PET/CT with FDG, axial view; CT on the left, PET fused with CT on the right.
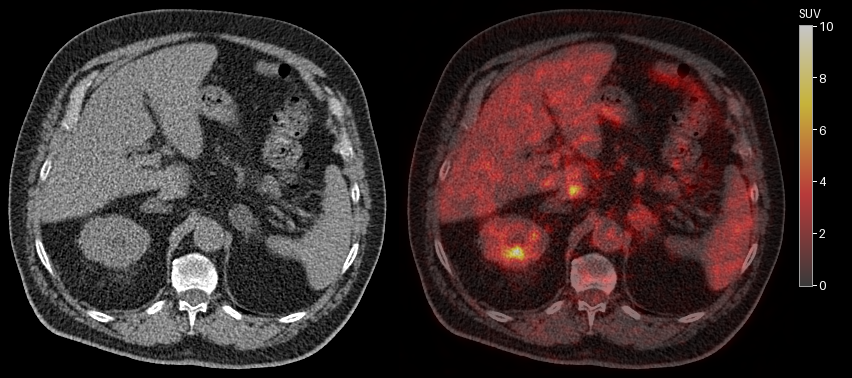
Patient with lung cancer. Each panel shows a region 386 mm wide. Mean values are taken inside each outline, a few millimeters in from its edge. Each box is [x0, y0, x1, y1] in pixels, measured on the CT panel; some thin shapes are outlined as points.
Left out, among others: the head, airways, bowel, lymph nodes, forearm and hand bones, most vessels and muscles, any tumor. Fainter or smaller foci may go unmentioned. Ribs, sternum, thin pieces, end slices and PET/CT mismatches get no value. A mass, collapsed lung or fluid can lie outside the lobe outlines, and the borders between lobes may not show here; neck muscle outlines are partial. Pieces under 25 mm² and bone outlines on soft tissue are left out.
The slice passes through the abdomen.
| Structure | Location | Uptake |
|---|---|---|
| left adrenal gland | [235, 221, 254, 240] | - |
| right adrenal gland | [139, 198, 169, 212] | - |
| right kidney | [79, 215, 149, 268] | SUVmean 3.2 |
| liver | [42, 42, 217, 221] | SUVmean 2.2 |
| pancreas | [259, 175, 278, 192] and [235, 166, 243, 181] | SUVmean 1.8 |
| spleen | [266, 164, 351, 289] | SUVmean 2.0 |
| stomach | [199, 85, 238, 128] | SUVmean 1.5; within 1 cm of its outline or inside it: peak SUV 4.1 in this picture |
| aorta | [193, 219, 225, 251] | SUVmean 1.9 |
| inferior vena cava | [155, 187, 178, 201] | - |
| portal and splenic vein | [132, 152, 160, 166] and [287, 221, 294, 228] | SUVmean 2.3 |
| left deep back muscles | [198, 312, 271, 346] | SUVmean 0.7 |
| right deep back muscles | [119, 313, 186, 342] | SUVmean 0.9 |
| vertebra | [172, 267, 215, 294] and [179, 299, 206, 325] | - |
| right ribs | [41, 161, 49, 180] and [36, 241, 52, 274] and [147, 302, 163, 313] and [90, 312, 112, 322] | - |
| left ribs | [341, 147, 352, 157] and [352, 186, 359, 201] and [343, 244, 357, 272] and [223, 306, 240, 318] and [279, 313, 303, 322] | - |
On PET there is increased uptake at [101, 244, 130, 261] and [132, 232, 138, 239], in or next to the right kidney (highest among them: peak above SUV 10, the top of the scale).
There is also increased uptake at [169, 185, 182, 196] (peak SUV 7.1 in this picture).